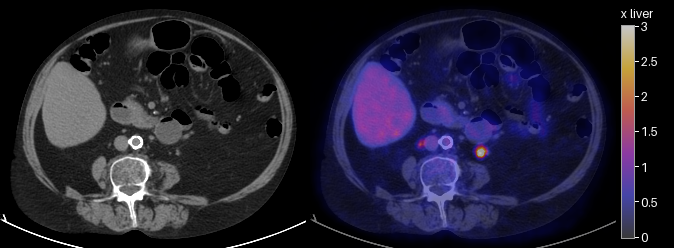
FDG PET/CT, transverse slice; CT on the left, PET fused with CT on the right.
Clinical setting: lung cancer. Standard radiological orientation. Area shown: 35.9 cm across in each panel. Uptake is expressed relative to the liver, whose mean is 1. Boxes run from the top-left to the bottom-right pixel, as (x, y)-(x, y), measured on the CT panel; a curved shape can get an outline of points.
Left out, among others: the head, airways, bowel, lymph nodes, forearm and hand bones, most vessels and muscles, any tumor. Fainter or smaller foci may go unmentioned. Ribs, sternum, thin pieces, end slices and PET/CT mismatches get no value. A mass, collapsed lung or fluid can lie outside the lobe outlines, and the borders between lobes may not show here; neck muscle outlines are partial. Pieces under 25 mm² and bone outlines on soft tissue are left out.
The slice passes through the abdomen.
[{"structure": "liver", "location": "(42, 61)-(105, 147)", "uptake": "mean uptake on this slice 1.0 times the whole liver's mean"}, {"structure": "pancreas", "location": "(133, 102)-(149, 127)"}, {"structure": "stomach", "location": "(127, 20)-(192, 51)", "uptake": "mean uptake 0.2 times the liver's"}, {"structure": "aorta", "location": "(129, 135)-(142, 148)"}, {"structure": "inferior vena cava", "location": "(114, 135)-(127, 150)"}, {"structure": "left deep back muscles", "location": "(137, 201)-(185, 229)", "uptake": "mean uptake 0.3 times the liver's"}, {"structure": "right deep back muscles", "location": "(79, 204)-(129, 229)", "uptake": "mean uptake 0.3 times the liver's"}, {"structure": "left psoas", "location": "(161, 164)-(177, 189)", "uptake": "mean uptake 0.4 times the liver's"}, {"structure": "right psoas", "location": "(93, 158)-(105, 186)", "uptake": "mean uptake 0.4 times the liver's"}, {"structure": "vertebra", "location": "(108, 157)-(150, 226)", "uptake": "mean uptake 0.6 times the liver's"}]
There is also increased uptake at (166, 147)-(175, 156) (peak above 3 times the liver's mean, the top of the scale), outside the named organs.